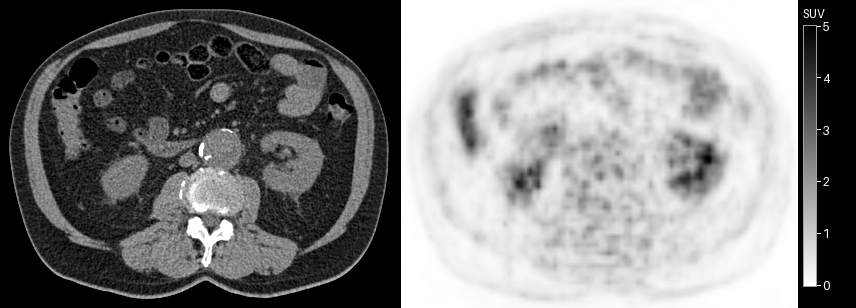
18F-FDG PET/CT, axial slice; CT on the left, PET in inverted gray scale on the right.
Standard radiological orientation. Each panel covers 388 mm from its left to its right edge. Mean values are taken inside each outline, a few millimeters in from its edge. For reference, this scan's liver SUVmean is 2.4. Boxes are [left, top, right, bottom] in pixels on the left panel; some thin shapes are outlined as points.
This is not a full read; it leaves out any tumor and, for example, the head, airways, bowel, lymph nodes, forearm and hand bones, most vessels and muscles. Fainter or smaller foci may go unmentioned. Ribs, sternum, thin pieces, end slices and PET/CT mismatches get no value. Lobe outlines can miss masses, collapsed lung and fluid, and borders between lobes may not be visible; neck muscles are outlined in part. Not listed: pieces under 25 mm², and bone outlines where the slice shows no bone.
Abdominal level.
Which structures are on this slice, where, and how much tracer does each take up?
On this slice:
- Left kidney: [260, 130, 322, 192]; SUVmean about 2.9, above the liver
- Right kidney: [102, 155, 147, 198]; SUVmean about 2.9, above the liver
- Aorta: [199, 129, 241, 168]; SUVmean about 1.2, below the liver
- Inferior vena cava: [179, 152, 196, 166]
- Left deep back muscles: [216, 233, 288, 275]; SUVmean about 0.9
- Right deep back muscles: [126, 232, 198, 274]; SUVmean about 0.9
- Left psoas: [242, 178, 258, 222]; SUVmean about 0.9
- Right psoas: [154, 175, 181, 218]; SUVmean about 1.2
- Vertebrae (parts of two levels): [192, 201, 211, 211] and [217, 207, 227, 212] and [186, 216, 201, 234] and [220, 219, 233, 235] and outline 197,226 202,226 209,236 219,229 224,229 228,235 225,240 219,238 211,244 207,265 202,262 206,251 205,244 198,237 192,237 192,230
On PET there is increased uptake at [281, 176, 287, 181], [296, 169, 301, 178] and [300, 148, 310, 163], in or next to the left kidney (highest among them: peak over SUV 5, where the scale ends). Increased uptake in or close to the right kidney lies at [115, 179, 121, 187]; peak SUV 4.5 in this picture.